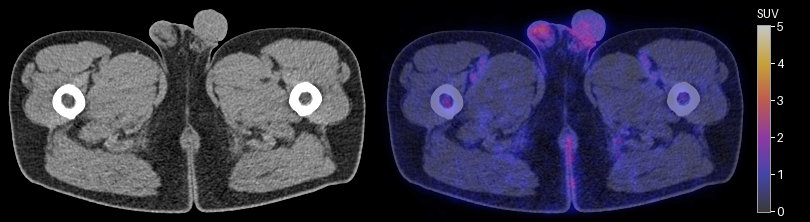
FDG PET/CT, axial slice; left: CT; right: fused PET/CT.
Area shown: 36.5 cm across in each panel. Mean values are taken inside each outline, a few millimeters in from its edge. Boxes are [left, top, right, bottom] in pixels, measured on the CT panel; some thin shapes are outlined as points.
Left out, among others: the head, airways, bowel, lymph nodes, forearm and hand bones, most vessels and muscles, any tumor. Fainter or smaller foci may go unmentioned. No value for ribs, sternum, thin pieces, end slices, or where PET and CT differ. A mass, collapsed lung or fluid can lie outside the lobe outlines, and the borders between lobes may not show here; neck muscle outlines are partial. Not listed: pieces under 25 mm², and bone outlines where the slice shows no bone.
Upper thighs.
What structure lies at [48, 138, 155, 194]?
Right gluteus maximus, SUVmean 0.6.
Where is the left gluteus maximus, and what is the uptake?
At [233, 135, 327, 189]; SUVmean 0.6.
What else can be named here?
Left femur: [290, 82, 321, 115]; SUVmean 0.8
Right femur: [53, 84, 84, 118]; SUVmean 0.9